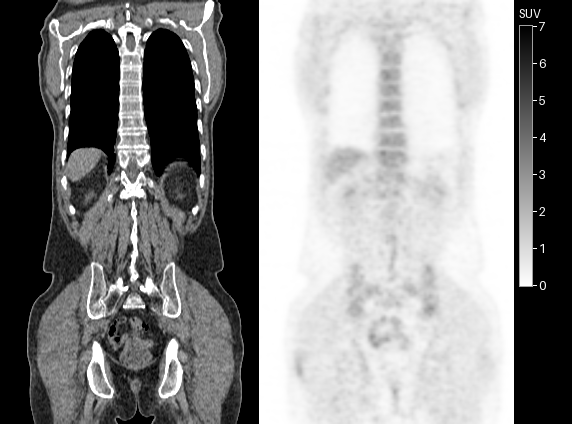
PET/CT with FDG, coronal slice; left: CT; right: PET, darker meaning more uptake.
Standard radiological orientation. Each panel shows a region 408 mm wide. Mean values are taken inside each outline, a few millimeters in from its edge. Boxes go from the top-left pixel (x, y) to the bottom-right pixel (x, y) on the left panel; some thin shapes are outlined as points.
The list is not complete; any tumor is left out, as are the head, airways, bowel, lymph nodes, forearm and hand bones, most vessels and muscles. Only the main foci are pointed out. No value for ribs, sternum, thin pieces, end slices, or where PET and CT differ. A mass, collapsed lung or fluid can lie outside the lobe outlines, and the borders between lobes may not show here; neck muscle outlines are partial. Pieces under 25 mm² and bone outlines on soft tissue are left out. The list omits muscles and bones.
The plane lies in the back part of the trunk.
Structures:
- Liver: (67, 148) to (100, 179); SUVmean 1.9
- Left lower lobe: (143, 30) to (198, 173); SUVmean 0.3
- Right lower lobe: (67, 41) to (118, 172); SUVmean 0.2
- Right upper lobe: (76, 30) to (111, 55); SUVmean 0.4